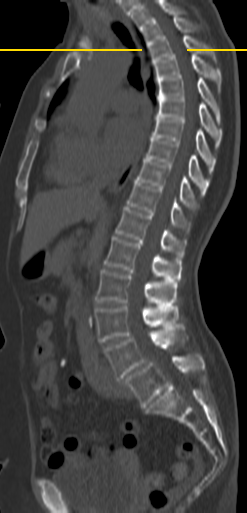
Sagittal CT along the spine; the yellow line, broken over the vertebra, marks the level of the next picture.
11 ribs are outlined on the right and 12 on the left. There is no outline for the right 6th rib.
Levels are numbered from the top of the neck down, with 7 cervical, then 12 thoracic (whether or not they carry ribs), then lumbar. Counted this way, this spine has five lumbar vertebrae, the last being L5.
The line runs through the body of T4.
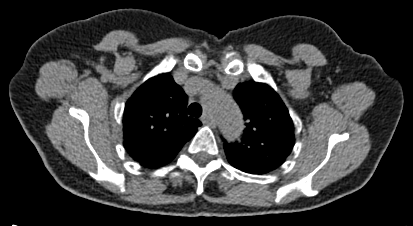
Axial CT, soft-tissue window.
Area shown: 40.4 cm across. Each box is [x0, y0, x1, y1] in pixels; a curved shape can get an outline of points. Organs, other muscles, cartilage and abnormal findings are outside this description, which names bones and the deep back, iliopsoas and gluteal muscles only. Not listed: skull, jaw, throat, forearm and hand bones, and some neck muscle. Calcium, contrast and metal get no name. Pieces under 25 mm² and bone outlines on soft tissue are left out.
[{"structure": "T4", "location": "[189, 126, 217, 154] and outline 184,161 194,163 198,167 215,163 220,166 212,169 203,178 202,191 196,193 196,175 183,165"}, {"structure": "part of T5", "location": "[223, 172, 232, 179]"}, {"structure": "left rib 1", "location": "[252, 67, 275, 89]"}, {"structure": "left rib 2", "location": "[289, 110, 300, 131]"}, {"structure": "left rib 3", "location": "[293, 143, 300, 157]"}, {"structure": "left rib 4", "location": "[283, 160, 294, 173]"}, {"structure": "left rib 5", "location": "outline 222,162 247,174 275,177 269,182 263,183 247,181 232,175"}, {"structure": "right rib 1", "location": "[143, 63, 168, 82]"}, {"structure": "right rib 2", "location": "[115, 103, 123, 122]"}, {"structure": "right rib 3", "location": "[116, 146, 123, 159]"}, {"structure": "right rib 4", "location": "[126, 163, 140, 174]"}, {"structure": "right rib 5", "location": "[156, 167, 171, 174]"}, {"structure": "left clavicle", "location": "[225, 58, 244, 74]"}, {"structure": "right clavicle", "location": "[183, 53, 202, 70]"}, {"structure": "left scapula", "location": "outline 334,133 347,133 348,136 332,147 328,159 313,176 311,185 317,192 308,195 293,188 276,200 280,187 297,181 323,160 329,137"}, {"structure": "right scapula", "location": "outline 71,107 87,112 90,143 102,161 110,164 110,169 123,174 123,188 90,174 96,170 96,161 85,140 83,124 71,115"}, {"structure": "left paraspinal muscles", "location": "[207, 172, 234, 193]"}, {"structure": "right paraspinal muscles", "location": "[169, 172, 195, 191]"}]